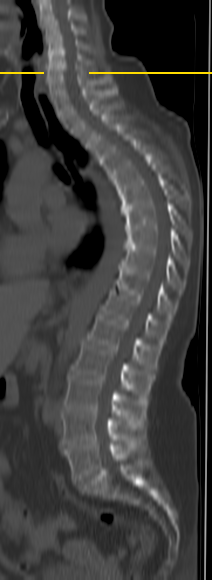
Sagittal CT along the spine; the yellow line, broken over the vertebra, marks the level of the next picture.
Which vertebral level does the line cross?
The line runs through the body of C6.
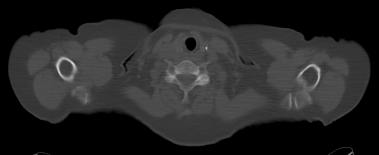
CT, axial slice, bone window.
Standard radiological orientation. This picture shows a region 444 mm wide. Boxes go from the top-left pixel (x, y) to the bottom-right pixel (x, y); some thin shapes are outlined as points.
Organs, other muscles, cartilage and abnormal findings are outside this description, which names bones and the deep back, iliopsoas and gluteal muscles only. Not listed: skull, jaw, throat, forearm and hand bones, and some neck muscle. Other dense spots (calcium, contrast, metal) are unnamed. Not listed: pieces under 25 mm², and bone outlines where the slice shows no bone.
Anatomy:
C6 vertebra: (165, 60) to (209, 102)
Left clavicle: (288, 97) to (290, 105)
Left humerus: (297, 63) to (320, 94)
Right humerus: (55, 55) to (76, 81)
Left scapula: (294, 93) to (304, 104)
Left deep back muscles (part): (194, 92) to (208, 107)
Right deep back muscles (part): (163, 91) to (176, 104)